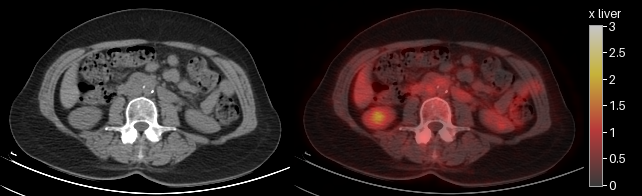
PET/CT with FDG, axial view; left: CT; right: fused PET/CT.
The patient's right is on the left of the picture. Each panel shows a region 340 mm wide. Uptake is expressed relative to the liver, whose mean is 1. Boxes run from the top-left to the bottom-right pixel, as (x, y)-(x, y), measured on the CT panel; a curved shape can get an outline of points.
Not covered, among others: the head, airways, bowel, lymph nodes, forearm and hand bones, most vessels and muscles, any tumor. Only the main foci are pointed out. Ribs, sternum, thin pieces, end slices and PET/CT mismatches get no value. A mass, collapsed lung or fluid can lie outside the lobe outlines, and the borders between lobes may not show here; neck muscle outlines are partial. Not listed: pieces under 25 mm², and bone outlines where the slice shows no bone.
Abdominal level.
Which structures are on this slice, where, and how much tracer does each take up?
Right kidney (68, 107)-(101, 129): about 1.3 x liver. The liver is at (59, 63)-(79, 107), here 0.8 times the whole liver's mean. Aorta at (143, 85)-(153, 93). The IVC is at (128, 87)-(140, 95). The left paraspinal muscles are at (146, 134)-(190, 165), about 0.3 x liver. Right paraspinal muscles, (88, 134)-(136, 162), about 0.4 x liver. The left psoas muscle is at (160, 102)-(178, 125), about 0.3 x liver. Right psoas muscle (109, 98)-(123, 124): about 0.3 x liver. The vertebrae (parts of two levels) are at outline (141, 97) (153, 103) (158, 125) (174, 129) (163, 131) (160, 138) (155, 140) (150, 133) (145, 132) (149, 124) (137, 121) (132, 125) (135, 133) (130, 133) (123, 142) (120, 131) (106, 128) (123, 127) (127, 121) (128, 104) and (146, 133)-(152, 139) and (127, 134)-(135, 142), about 0.8 x liver.